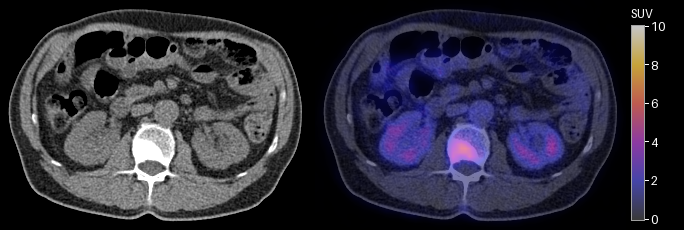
[18F]FDG PET/CT, axial slice; left: CT; right: fused PET/CT.
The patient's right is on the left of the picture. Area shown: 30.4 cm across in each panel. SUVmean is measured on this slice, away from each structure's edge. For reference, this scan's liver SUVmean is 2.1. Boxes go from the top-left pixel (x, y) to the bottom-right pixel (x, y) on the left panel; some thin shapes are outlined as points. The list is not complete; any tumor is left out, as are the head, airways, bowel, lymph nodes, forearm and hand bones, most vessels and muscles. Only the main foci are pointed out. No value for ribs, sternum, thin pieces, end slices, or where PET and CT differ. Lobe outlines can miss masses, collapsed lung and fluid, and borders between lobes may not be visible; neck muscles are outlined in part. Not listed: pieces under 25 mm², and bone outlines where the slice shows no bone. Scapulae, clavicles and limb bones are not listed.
The slice passes through the abdomen.
[{"structure": "left kidney", "location": "(191, 123) to (249, 168)", "uptake": "SUVmean 2.5, above the liver"}, {"structure": "right kidney", "location": "(64, 111) to (109, 163)", "uptake": "SUVmean 2.5, above the liver"}, {"structure": "pancreas", "location": "(127, 84) to (154, 97)"}, {"structure": "aorta", "location": "(155, 100) to (178, 122)", "uptake": "SUVmean 1.7, below the liver"}, {"structure": "inferior vena cava", "location": "(131, 103) to (150, 116)"}, {"structure": "left deep back muscles", "location": "(155, 180) to (224, 210)", "uptake": "SUVmean 0.6"}, {"structure": "right deep back muscles", "location": "(68, 177) to (146, 207)", "uptake": "SUVmean 0.6"}, {"structure": "left psoas", "location": "(175, 135) to (192, 170)", "uptake": "SUVmean 0.6"}, {"structure": "right psoas", "location": "(108, 135) to (129, 167)", "uptake": "SUVmean 0.8"}, {"structure": "vertebra", "location": "(133, 125) to (175, 165) and outline (134, 168) (144, 172) (149, 177) (165, 171) (170, 172) (171, 175) (166, 175) (162, 181) (151, 183) (148, 199) (148, 182) (145, 179) (137, 178) (135, 171) (123, 173) (133, 171)", "uptake": "SUVmean 2.0 away from the focus"}, {"structure": "right rib", "location": "(51, 160) to (60, 165)"}, {"structure": "left rib", "location": "(268, 137) to (277, 151)"}]
There is a focus of increased uptake in the spine (peak SUV 5.4 in this picture), at (137, 142) to (158, 158).